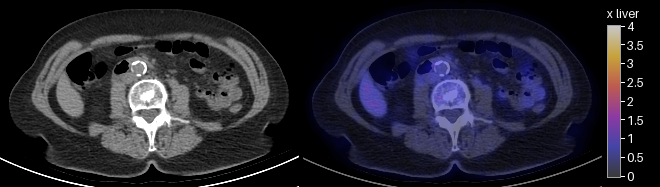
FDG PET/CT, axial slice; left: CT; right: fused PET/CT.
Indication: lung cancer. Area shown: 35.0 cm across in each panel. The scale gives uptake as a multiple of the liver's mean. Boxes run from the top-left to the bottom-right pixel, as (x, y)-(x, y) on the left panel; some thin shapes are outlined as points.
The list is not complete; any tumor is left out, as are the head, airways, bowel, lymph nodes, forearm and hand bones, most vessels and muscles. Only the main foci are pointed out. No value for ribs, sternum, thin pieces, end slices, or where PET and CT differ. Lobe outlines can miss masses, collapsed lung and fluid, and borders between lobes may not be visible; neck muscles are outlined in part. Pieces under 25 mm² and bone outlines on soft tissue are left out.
The slice passes through the abdomen.
[{"structure": "liver", "location": "(56, 73)-(83, 116)", "uptake": "mean uptake on this slice 0.9 times the whole liver's mean"}, {"structure": "aorta", "location": "(132, 61)-(146, 74)"}, {"structure": "inferior vena cava", "location": "(123, 71)-(134, 82)"}, {"structure": "left deep back muscles", "location": "(157, 125)-(198, 156)", "uptake": "mean uptake 0.3 times the liver's"}, {"structure": "right deep back muscles", "location": "(103, 129)-(146, 156)", "uptake": "mean uptake 0.3 times the liver's"}, {"structure": "left psoas", "location": "(170, 81)-(188, 115)", "uptake": "mean uptake 0.3 times the liver's"}, {"structure": "right psoas", "location": "(110, 83)-(125, 118)", "uptake": "mean uptake 0.3 times the liver's"}, {"structure": "vertebrae (parts of two levels)", "location": "(129, 80)-(186, 122) and (162, 114)-(169, 122) and outline (160, 115) (165, 119) (154, 132) (154, 149) (149, 150) (149, 137) (146, 131) (137, 125) (136, 121) (139, 117) (150, 124)", "uptake": "mean uptake 0.8 times the liver's"}]